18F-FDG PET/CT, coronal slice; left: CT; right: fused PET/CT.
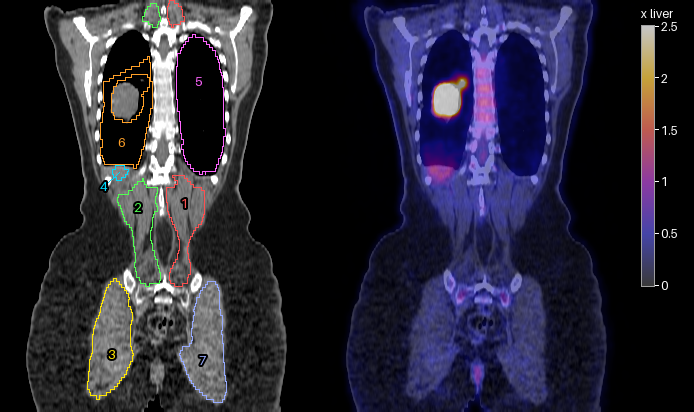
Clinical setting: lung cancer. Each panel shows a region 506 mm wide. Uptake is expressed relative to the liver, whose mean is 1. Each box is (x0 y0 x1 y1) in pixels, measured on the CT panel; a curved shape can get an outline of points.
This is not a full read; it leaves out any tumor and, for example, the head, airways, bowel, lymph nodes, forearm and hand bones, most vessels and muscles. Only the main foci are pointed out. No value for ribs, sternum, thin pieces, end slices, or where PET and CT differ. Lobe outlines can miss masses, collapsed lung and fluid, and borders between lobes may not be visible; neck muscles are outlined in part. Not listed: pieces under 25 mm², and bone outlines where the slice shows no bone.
The plane lies in the back part of the trunk.
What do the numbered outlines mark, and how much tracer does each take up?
1: left deep back muscles, mean uptake 0.4 times the liver's
2: right deep back muscles, mean uptake 0.4 times the liver's
3: right gluteus maximus, mean uptake 0.3 times the liver's
4: liver
5: left lower lobe, mean uptake 0.3 times the liver's
6: right lower lobe, mean uptake 0.4 times the liver's
7: left gluteus maximus, mean uptake 0.3 times the liver's
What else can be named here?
Right upper lobe: (103 31 149 80); mean uptake 0.2 times the liver's
Left ilium: (191 275 201 292)
Right ilium: (124 268 135 292); mean uptake 0.6 times the liver's
Sacrum: (135 275 188 305); mean uptake 0.7 times the liver's
Left scapula: outline 245,6 250,9 250,15 245,19 244,24 234,37 237,74 233,93 232,84 235,80 236,62 232,41 228,33 216,33 216,28 219,31 233,31 238,24 241,9 244,9
Right scapula: outline 74,19 84,19 86,30 92,37 101,37 102,34 108,34 110,31 109,36 103,36 102,40 98,40 91,47 90,105 87,102 84,86 86,72 89,71 89,44 84,34 75,24
Vertebrae (parts of 14 levels): (161 6 165 15) and (160 19 167 27) and (144 22 149 30) and (153 22 184 36) and (152 37 159 46) and (169 37 175 46) and (153 53 172 65) and (153 66 171 80) and (154 81 172 96) and (154 97 173 108) and (153 109 174 124) and (153 125 174 139) and (151 140 156 152) and (169 140 173 152) and (149 156 176 183) and (147 181 151 186) and (159 187 162 205) and (160 209 162 214); mean uptake 1.0 times the liver's
Right ribs: (124 25 132 27) and (144 34 148 40) and (106 37 114 46) and (151 47 154 55) and (100 56 105 65) and (98 75 102 83) and (98 94 101 102) and (97 109 99 121) and (149 125 151 130) and (95 131 98 139) and (146 144 151 149) and (97 156 100 164) and (140 169 144 174) and (106 175 110 183)
Left ribs: (186 22 208 30) and (179 34 186 43) and (210 37 219 46) and (172 50 176 58) and (219 56 225 65) and (171 66 173 71) and (223 72 227 80) and (224 91 228 102) and (225 112 228 121) and (226 134 230 143) and (174 144 179 152) and (222 156 226 164) and (212 175 217 183)
Increased uptake in the right lung field, in or next to the right lower lobe covers (113 78 147 118) (peak above 2.5 times the liver's mean, the top of the scale).